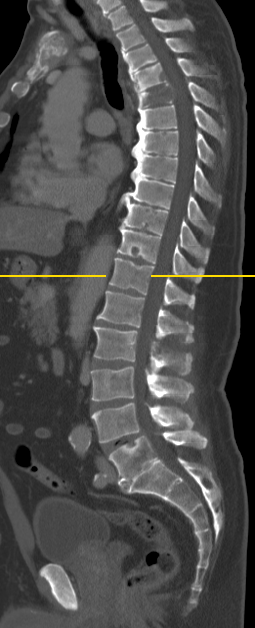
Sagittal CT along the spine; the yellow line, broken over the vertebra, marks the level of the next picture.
The line crosses the T12 vertebral body.
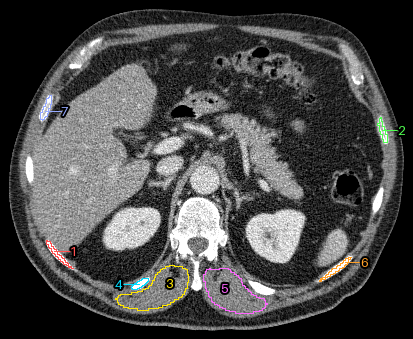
CT, axial slice, soft-tissue window.
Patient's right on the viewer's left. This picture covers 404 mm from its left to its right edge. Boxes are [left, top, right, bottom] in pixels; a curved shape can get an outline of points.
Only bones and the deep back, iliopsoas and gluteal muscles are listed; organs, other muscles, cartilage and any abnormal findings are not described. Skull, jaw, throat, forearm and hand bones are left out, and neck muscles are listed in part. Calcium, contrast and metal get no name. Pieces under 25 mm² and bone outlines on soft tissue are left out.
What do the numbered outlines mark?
1: right 10th rib
2: left 8th rib
3: right deep back muscles
4: right 11th rib
5: left deep back muscles
6: left 10th rib
7: right 8th rib
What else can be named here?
Part of T11: [192, 262, 200, 290]
T12 vertebra: [175, 197, 222, 258]
Left 9th rib: [372, 188, 382, 211]
Left 11th rib: [249, 282, 273, 294]
Left 12th rib: [221, 239, 225, 245]
Right 9th rib: [26, 157, 31, 180]
Right 12th rib: [171, 240, 175, 247]